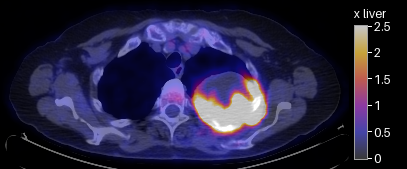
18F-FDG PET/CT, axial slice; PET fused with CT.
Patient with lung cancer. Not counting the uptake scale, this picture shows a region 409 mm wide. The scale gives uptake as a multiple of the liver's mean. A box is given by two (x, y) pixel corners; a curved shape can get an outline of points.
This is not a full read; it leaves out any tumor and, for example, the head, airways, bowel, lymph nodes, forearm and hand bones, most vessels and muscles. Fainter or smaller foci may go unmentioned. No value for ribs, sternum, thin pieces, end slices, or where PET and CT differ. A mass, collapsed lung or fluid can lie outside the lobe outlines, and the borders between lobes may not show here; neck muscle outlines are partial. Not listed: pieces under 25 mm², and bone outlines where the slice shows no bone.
Chest.
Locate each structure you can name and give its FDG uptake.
Outlined structures:
Upper lobe of the left lung: (182, 48)-(249, 95); about 0.3 x liver
Upper lobe of the right lung: (99, 45)-(173, 117); about 0.2 x liver
Left paraspinal muscles: (176, 123)-(200, 141); about 0.4 x liver
Right paraspinal muscles: (144, 121)-(168, 139); about 0.2 x liver
Left clavicle: (188, 28)-(205, 42)
Right clavicle: (145, 24)-(166, 40); about 0.6 x liver
Left scapula: outline (283, 101) (288, 102) (290, 106) (281, 109) (275, 123) (268, 129) (258, 132) (252, 138) (249, 147) (241, 147) (233, 141) (245, 139) (269, 125) (275, 118) (278, 104)
Right scapula: outline (65, 96) (72, 99) (78, 116) (86, 122) (97, 127) (114, 126) (127, 133) (129, 138) (109, 132) (98, 143) (90, 143) (88, 141) (93, 135) (92, 131) (77, 120) (67, 105) (56, 103) (56, 99)
Sternum: (179, 23)-(194, 34) and (162, 23)-(174, 32)
Vertebrae (parts of two levels): (164, 79)-(181, 88) and (149, 87)-(188, 136)
Right ribs: (118, 38)-(139, 56) and (93, 69)-(102, 83) and (94, 99)-(101, 111) and (155, 99)-(158, 106) and (113, 119)-(129, 126)
Left ribs: (210, 39)-(230, 53) and (246, 62)-(256, 77) and (252, 97)-(259, 110) and (185, 98)-(190, 105) and (208, 120)-(234, 131)
Increased uptake in the chest, left of the midline covers (192, 76)-(266, 133) (peak above the display maximum of 2.5 x liver).